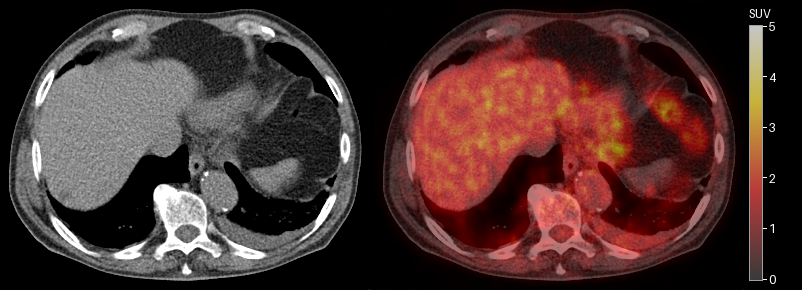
FDG PET/CT, axial view; CT on the left, PET fused with CT on the right.
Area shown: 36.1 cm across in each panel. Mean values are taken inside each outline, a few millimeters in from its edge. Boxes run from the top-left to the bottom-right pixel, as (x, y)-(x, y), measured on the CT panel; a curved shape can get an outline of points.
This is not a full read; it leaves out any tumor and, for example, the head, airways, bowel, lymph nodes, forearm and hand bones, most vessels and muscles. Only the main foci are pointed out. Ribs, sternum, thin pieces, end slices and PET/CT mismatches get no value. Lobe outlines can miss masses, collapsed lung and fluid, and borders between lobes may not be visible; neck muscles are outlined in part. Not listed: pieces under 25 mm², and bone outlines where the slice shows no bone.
Level of the lung bases and upper abdomen.
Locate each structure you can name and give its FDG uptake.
Liver (40, 58)-(194, 208): SUVmean 2.0. The left lower lobe is at outline (227, 164) (236, 168) (245, 182) (261, 195) (280, 198) (277, 202) (293, 203) (274, 203) (266, 214) (264, 226) (258, 206) (251, 203) (246, 206) (240, 200) (239, 184) (227, 172) and (276, 210)-(319, 232) and (245, 214)-(254, 223) and (312, 193)-(326, 202) and (327, 178)-(334, 184). The right lower lobe is at outline (183, 146) (188, 178) (164, 181) (154, 187) (154, 225) (137, 242) (120, 248) (93, 245) (70, 228) (50, 200) (52, 198) (67, 209) (81, 212) (99, 209) (121, 191) (144, 156) (166, 159), SUVmean 0.6. The right middle lobe is at (81, 53)-(94, 63) and (63, 62)-(72, 71). Left upper lobe outline (269, 44) (288, 45) (302, 53) (334, 98) (317, 91) (313, 78) (295, 74) (272, 57) (266, 49): SUVmean 0.2. Spleen at (252, 159)-(297, 191). Right ventricle: (192, 86)-(252, 126). Aorta (201, 172)-(237, 211): SUVmean 1.5. The inferior vena cava is at (147, 127)-(180, 157), SUVmean 1.3. Left deep back muscles, (192, 253)-(243, 271), SUVmean 0.8. The right deep back muscles are at (132, 253)-(180, 271), SUVmean 0.9. Vertebrae (parts of two levels) (153, 186)-(220, 258) and (183, 264)-(189, 274): SUVmean 1.6. Right ribs at (35, 73)-(52, 106) and (33, 142)-(40, 180) and outline (52, 218) (57, 219) (75, 236) (84, 249) (99, 255) (87, 254) (82, 249) (72, 245) (55, 228) and (115, 243)-(145, 258). The left ribs are at (327, 78)-(342, 101) and (341, 133)-(348, 161) and (300, 196)-(334, 240) and (230, 241)-(263, 257).